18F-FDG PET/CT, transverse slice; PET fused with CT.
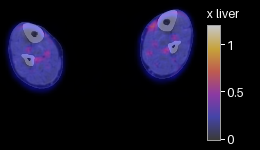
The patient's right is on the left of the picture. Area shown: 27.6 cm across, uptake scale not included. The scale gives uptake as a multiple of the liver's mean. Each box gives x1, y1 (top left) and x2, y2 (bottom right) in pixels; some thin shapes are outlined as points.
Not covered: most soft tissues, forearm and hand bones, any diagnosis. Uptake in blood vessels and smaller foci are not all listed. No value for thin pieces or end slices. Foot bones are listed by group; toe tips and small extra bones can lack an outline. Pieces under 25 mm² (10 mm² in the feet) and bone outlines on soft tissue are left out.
The slice passes through the lower legs.
Left fibula: x1=168 y1=40 x2=179 y2=53. Right fibula at x1=22 y1=54 x2=33 y2=65. Left tibia, x1=158 y1=10 x2=176 y2=31, mean uptake 0.1 times the liver's. The right tibia is at x1=23 y1=23 x2=43 y2=42, mean uptake 0.1 times the liver's.